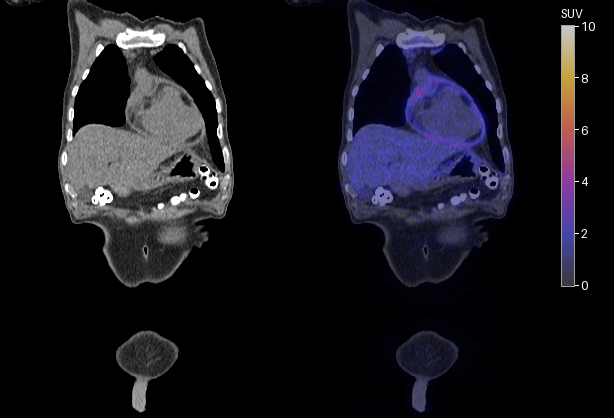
18F-FDG PET/CT, coronal reformat; CT on the left, PET fused with CT on the right.
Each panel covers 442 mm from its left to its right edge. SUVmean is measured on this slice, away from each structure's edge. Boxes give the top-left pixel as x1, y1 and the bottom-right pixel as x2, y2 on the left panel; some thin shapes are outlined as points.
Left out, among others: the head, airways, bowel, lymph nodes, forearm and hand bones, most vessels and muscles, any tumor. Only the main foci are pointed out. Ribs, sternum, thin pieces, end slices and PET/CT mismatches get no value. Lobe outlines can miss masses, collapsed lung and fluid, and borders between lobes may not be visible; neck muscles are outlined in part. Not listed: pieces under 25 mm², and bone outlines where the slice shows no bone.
The plane lies in the front part of the trunk.
Gallbladder x1=78 y1=186 x2=91 y2=201: SUVmean 1.2. The liver is at x1=66 y1=124 x2=184 y2=196, SUVmean 1.7. Right lower lobe at x1=73 y1=127 x2=76 y2=134. Right middle lobe x1=73 y1=88 x2=128 y2=128: SUVmean 0.3. Left upper lobe outline 169,45 180,49 192,64 196,74 204,82 204,87 214,101 217,124 215,134 220,148 222,170 212,156 205,120 195,99 183,85 174,80 169,74 166,74 154,59 158,52 163,51: SUVmean 0.4. Right upper lobe, x1=79 y1=45 x2=129 y2=89, SUVmean 0.3. Stomach x1=136 y1=150 x2=199 y2=190: SUVmean 1.0. Myocardium at x1=174 y1=105 x2=204 y2=136. The right atrium is at x1=125 y1=90 x2=141 y2=113, SUVmean 2.1. The left ventricle is at x1=182 y1=111 x2=199 y2=132, SUVmean 1.2. The right ventricle is at x1=141 y1=88 x2=187 y2=140, SUVmean 1.3. Aorta at x1=136 y1=71 x2=149 y2=87. The sternum is at x1=123 y1=30 x2=159 y2=48. Right ribs: x1=116 y1=32 x2=125 y2=48 and x1=96 y1=45 x2=102 y2=55 and x1=83 y1=69 x2=88 y2=80 and x1=73 y1=86 x2=77 y2=95 and x1=68 y1=109 x2=72 y2=119 and x1=68 y1=129 x2=72 y2=140 and x1=62 y1=152 x2=65 y2=164 and x1=66 y1=184 x2=67 y2=190. Left ribs at x1=157 y1=34 x2=163 y2=46 and x1=179 y1=43 x2=185 y2=51 and x1=194 y1=66 x2=199 y2=74 and x1=205 y1=81 x2=210 y2=89 and x1=216 y1=99 x2=220 y2=111 and x1=217 y1=126 x2=220 y2=138 and x1=222 y1=148 x2=227 y2=160.